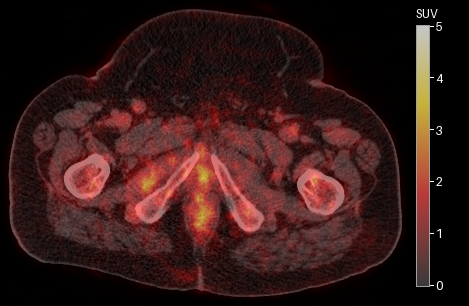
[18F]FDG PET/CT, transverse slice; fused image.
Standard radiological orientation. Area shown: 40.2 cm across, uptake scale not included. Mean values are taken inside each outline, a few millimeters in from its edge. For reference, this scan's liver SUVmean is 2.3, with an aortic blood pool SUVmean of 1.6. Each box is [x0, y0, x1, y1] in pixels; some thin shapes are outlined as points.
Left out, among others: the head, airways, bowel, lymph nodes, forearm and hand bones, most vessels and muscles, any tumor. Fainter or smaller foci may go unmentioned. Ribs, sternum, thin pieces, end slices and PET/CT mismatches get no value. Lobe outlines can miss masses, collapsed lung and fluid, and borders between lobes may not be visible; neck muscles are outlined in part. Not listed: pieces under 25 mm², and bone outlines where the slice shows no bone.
Pelvic level.
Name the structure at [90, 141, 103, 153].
Right iliopsoas muscle.
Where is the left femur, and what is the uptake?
At [297, 169, 344, 215]; mean SUV 1.5.
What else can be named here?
Right gluteus maximus: [51, 204, 171, 253]; mean SUV 0.5
Right femur: [64, 154, 109, 199]; mean SUV 1.4
Right ischium and pubis: outline 195,150 197,160 167,198 166,210 154,222 144,222 136,214 136,204 163,187; mean SUV 1.4
Left gluteus maximus: [236, 218, 355, 270]; mean SUV 0.5
Left ischiopubic ramus and ischium: outline 213,150 238,191 263,215 257,230 244,230 233,217 213,166; mean SUV 1.5
Left iliopsoas muscle: [305, 154, 320, 168]